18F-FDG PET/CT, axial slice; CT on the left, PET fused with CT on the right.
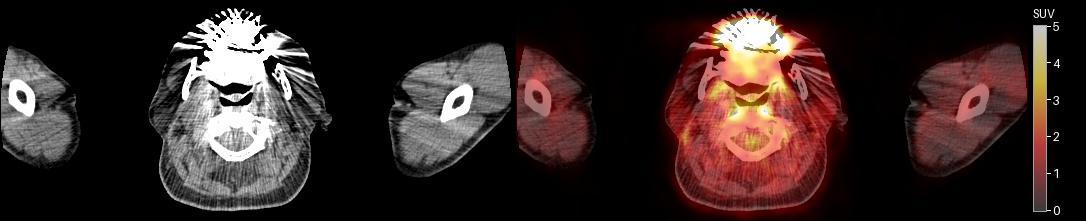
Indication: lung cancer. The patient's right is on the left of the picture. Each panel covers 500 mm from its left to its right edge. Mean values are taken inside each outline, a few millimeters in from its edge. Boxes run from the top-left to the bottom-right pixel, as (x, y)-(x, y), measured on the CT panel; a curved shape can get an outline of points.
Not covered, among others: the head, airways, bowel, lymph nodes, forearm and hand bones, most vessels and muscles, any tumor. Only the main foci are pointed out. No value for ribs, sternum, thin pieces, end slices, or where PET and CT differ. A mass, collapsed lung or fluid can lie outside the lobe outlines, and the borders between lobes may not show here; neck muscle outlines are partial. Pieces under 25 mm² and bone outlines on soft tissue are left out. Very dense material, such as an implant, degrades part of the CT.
Level of the upper cervical spine.
Left humerus, (440, 84)-(472, 122), SUVmean 1.0. Right humerus (9, 79)-(34, 116): SUVmean 0.9. The cervical vertebrae (parts of two levels) are at outline (244, 112) (273, 120) (276, 125) (268, 126) (265, 131) (270, 134) (263, 140) (260, 150) (240, 161) (224, 159) (212, 148) (208, 123) (217, 115) (223, 115) (222, 133) (214, 136) (213, 141) (228, 151) (240, 152) (255, 142) (244, 127) (248, 119) and (226, 114)-(243, 127), SUVmean 2.3.
Increased uptake at the level of the upper neck, over 4 cm in front of the spine, near the midline covers (196, 16)-(277, 76) (peak above SUV 5, the top of the scale). A focus of increased uptake lies at the level of the upper neck, near the midline, next to the spine, at (211, 96)-(256, 118); peak above SUV 5, the top of the scale. Focal uptake at the level of the upper neck, left of the midline, in front of the spine, at (250, 75)-(270, 92): peak SUV 4.3 in this picture. Focal uptake at the level of the upper neck, right of the midline, in front of the spine, at (193, 82)-(211, 96): peak SUV 3.6 in this picture. At the edge of a vertebra, degenerative change or muscle can take up FDG; infection, inflammation or a tumor can look the same.